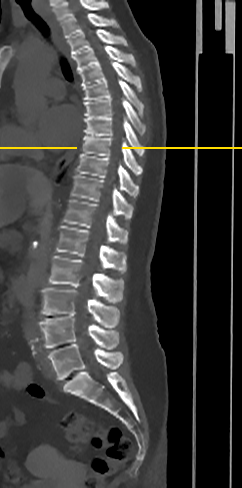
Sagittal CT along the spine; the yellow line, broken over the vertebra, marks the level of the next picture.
The line crosses the T9 vertebral body.
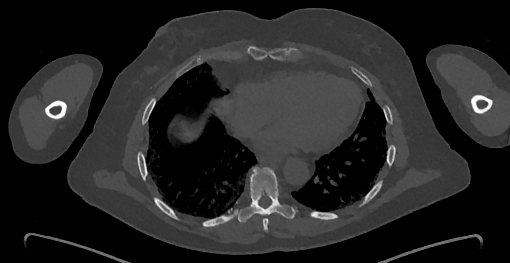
Transverse CT slice, bone window.
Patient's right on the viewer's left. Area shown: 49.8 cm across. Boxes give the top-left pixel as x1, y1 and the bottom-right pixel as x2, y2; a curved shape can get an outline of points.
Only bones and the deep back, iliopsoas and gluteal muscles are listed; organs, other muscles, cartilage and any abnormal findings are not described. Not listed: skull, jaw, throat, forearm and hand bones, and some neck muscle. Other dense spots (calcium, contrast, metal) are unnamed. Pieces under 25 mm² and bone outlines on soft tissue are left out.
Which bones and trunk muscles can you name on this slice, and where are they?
Labeled structures:
- Part of T8: x1=262 y1=218 x2=268 y2=228
- T9 vertebra: x1=238 y1=168 x2=294 y2=221
- Left 5th rib: x1=352 y1=68 x2=371 y2=85
- Left 6th rib: x1=383 y1=106 x2=392 y2=124
- Left 7th rib: x1=387 y1=145 x2=395 y2=165
- Left 8th rib: x1=359 y1=182 x2=382 y2=207
- Left 9th rib: x1=308 y1=211 x2=337 y2=219
- Right 5th rib: x1=176 y1=57 x2=201 y2=77
- Right 6th rib: x1=142 y1=98 x2=155 y2=125
- Right 7th rib: x1=138 y1=152 x2=146 y2=181
- Right 8th rib: x1=155 y1=198 x2=178 y2=219
- Right 9th rib: x1=199 y1=210 x2=239 y2=227
- Sternum: x1=250 y1=47 x2=286 y2=59
- Left humerus: x1=472 y1=94 x2=494 y2=113
- Right humerus: x1=44 y1=100 x2=66 y2=119
- Left deep back muscles: x1=270 y1=215 x2=315 y2=233
- Right deep back muscles: x1=219 y1=215 x2=261 y2=237